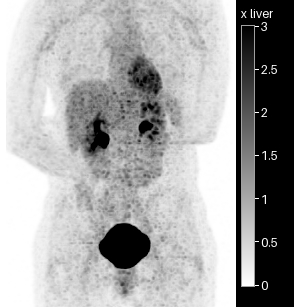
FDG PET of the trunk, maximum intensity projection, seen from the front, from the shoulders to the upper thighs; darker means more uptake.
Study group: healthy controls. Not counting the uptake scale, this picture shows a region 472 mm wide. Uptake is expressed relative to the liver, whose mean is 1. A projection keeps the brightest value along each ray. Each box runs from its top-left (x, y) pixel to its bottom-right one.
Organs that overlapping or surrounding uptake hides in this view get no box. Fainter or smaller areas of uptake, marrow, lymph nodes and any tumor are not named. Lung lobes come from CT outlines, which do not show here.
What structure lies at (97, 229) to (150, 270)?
Urinary bladder, peak above 3 times the liver's mean, the top of the scale.
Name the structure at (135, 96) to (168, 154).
Left kidney, peak above 3 times the liver's mean, the top of the scale.
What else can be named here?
Heart: (107, 39) to (161, 98); peak above 3 times the liver's mean, the top of the scale
Right kidney: (78, 106) to (117, 165); peak above 3 times the liver's mean, the top of the scale
Liver: (65, 80) to (161, 159); projected value about 1.4 x the liver's mean
Spleen: (144, 88) to (181, 130); projected value about 1.2 x the liver's mean
There is also increased uptake at (99, 223) to (142, 241) on this projection (peak above 3 times the liver's mean, the top of the scale).